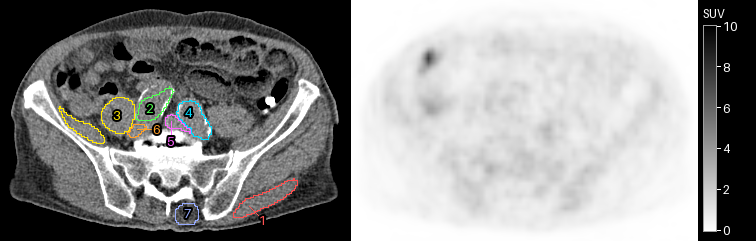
18F-FDG PET/CT, axial slice; CT on the left, PET in inverted gray scale on the right.
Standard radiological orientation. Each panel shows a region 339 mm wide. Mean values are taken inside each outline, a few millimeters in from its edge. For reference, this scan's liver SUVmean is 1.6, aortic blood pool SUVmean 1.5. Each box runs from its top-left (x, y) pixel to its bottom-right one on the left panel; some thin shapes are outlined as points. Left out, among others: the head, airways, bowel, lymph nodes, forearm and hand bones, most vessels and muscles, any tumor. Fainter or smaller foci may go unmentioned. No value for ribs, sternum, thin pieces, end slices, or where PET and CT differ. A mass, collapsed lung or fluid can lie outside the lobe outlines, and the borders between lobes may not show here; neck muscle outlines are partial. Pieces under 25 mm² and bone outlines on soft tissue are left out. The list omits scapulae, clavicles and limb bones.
Pelvic level.
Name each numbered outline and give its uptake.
1: left gluteus maximus, mean SUV 0.6
2: right iliac artery, mean SUV 1.6, similar to the liver
3: right psoas and iliacus, mean SUV 1.2
4: left iliac artery, mean SUV 1.4, similar to the liver
5: left iliac vein
6: right iliac vein
7: left paraspinal muscles, mean SUV 0.8
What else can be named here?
Right paraspinal muscles: (136, 197) to (163, 222); mean SUV 0.8
Right gluteus maximus: (52, 177) to (104, 213); mean SUV 0.6
Left gluteus medius: outline (318, 114) (326, 120) (325, 140) (308, 164) (258, 190) (245, 193) (245, 181) (264, 157) (288, 148) (309, 130); mean SUV 0.7
Right gluteus medius: (25, 114) to (97, 190); mean SUV 0.8
Left gluteus minimus: outline (306, 117) (309, 117) (308, 125) (303, 131) (286, 145) (266, 156) (272, 146) (286, 137)
Left iliopsoas muscle: (209, 92) to (294, 148); mean SUV 1.1
Left pelvic bone: outline (301, 78) (314, 84) (318, 94) (300, 122) (255, 160) (241, 183) (231, 210) (217, 219) (205, 219) (202, 213) (205, 200) (213, 196) (219, 181) (229, 173) (235, 152) (254, 148) (278, 127) (298, 94); mean SUV 1.7
Right pelvic bone: outline (36, 80) (43, 80) (49, 99) (68, 128) (88, 143) (108, 148) (112, 168) (134, 198) (131, 216) (119, 214) (105, 205) (98, 172) (81, 146) (54, 123) (31, 107) (25, 107) (25, 89); mean SUV 1.6
Sacrum: (110, 144) to (232, 214); mean SUV 1.8
Vertebra: (153, 131) to (181, 140)
Further areas of uptake in the abdomen or pelvis: (73, 51) to (84, 66); SUV up to 7.6 here.